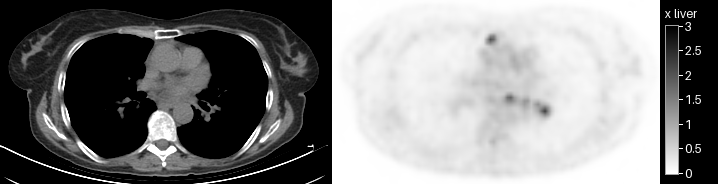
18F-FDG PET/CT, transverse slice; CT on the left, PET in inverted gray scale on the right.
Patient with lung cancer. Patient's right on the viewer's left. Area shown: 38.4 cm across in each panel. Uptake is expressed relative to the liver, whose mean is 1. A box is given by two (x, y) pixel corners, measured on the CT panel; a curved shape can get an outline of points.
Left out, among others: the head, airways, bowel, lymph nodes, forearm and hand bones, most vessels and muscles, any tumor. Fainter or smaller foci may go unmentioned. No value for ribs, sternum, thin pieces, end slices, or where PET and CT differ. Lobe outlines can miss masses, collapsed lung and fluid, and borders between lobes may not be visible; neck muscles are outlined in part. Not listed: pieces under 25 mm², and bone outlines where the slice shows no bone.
Thoracic level.
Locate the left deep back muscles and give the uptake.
At (167, 154)-(193, 168); mean uptake 0.3 times the liver's.
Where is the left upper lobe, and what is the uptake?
At (177, 31)-(267, 118); mean uptake 0.2 times the liver's.
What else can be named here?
Right deep back muscles: (133, 154)-(159, 167); mean uptake 0.4 times the liver's
Aorta: (152, 44)-(179, 71) and (173, 103)-(193, 123); mean uptake 0.7 times the liver's
Right upper lobe: (80, 35)-(152, 59)
Left atrium: (166, 83)-(183, 94)
Right scapula: (44, 114)-(65, 138)
Right lower lobe: (65, 82)-(153, 157); mean uptake 0.2 times the liver's
Sternum: (154, 30)-(180, 38)
Right middle lobe: (66, 48)-(144, 95); mean uptake 0.2 times the liver's
Left lower lobe: (177, 101)-(259, 157); mean uptake 0.2 times the liver's
Right ribs: (68, 42)-(82, 57) and (58, 74)-(64, 91) and (61, 106)-(69, 126) and (136, 139)-(149, 152) and (78, 142)-(102, 162)
Left ribs: (242, 35)-(256, 46) and (263, 62)-(270, 77) and (266, 91)-(272, 109) and (239, 126)-(260, 154) and (174, 138)-(186, 152)
Left scapula: (261, 121)-(279, 141)
Vertebrae (parts of two levels): (149, 112)-(175, 140) and (149, 145)-(157, 149) and (168, 146)-(174, 149) and (148, 148)-(175, 160)
Pulmonary artery: (182, 48)-(202, 70); mean uptake 0.7 times the liver's
A focus of increased uptake lies in the chest, left of the midline, next to the left lower lobe, at (208, 107)-(216, 114); peak uptake 2.1 times the liver's mean. There is a focus of increased uptake in the chest, left of the midline, next to the left atrium and the aorta (peak uptake 1.8 times the liver's mean), at (174, 97)-(180, 100).